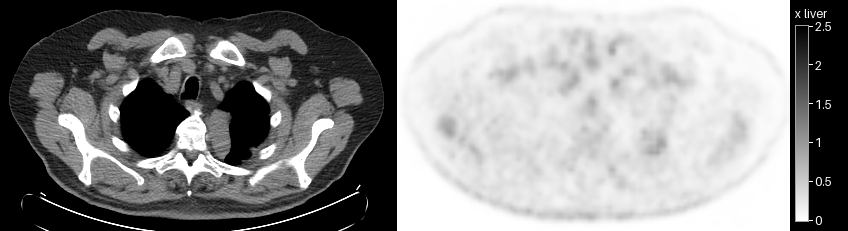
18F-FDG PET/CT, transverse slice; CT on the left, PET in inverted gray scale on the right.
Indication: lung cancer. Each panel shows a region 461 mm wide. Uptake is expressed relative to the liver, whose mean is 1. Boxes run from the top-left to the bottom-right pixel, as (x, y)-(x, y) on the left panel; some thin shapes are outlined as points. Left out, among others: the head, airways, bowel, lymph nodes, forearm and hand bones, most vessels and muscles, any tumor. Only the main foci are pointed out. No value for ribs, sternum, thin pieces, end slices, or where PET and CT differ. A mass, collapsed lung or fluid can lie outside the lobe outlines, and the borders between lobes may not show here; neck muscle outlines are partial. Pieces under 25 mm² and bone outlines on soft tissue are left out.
The slice passes through the thoracic inlet.
Left upper lobe: (221, 83)-(267, 145) and (226, 154)-(235, 162). The right upper lobe is at (121, 81)-(187, 154), mean uptake 0.2 times the liver's. Left thyroid lobe at (206, 64)-(213, 72). Aorta (211, 112)-(228, 144): mean uptake 0.2 times the liver's. The left deep back muscles are at (194, 172)-(222, 193), mean uptake 0.3 times the liver's. Right deep back muscles (156, 169)-(185, 193): mean uptake 0.2 times the liver's. The left clavicle is at (211, 42)-(244, 65), mean uptake 0.3 times the liver's. Right clavicle (150, 38)-(185, 61): mean uptake 0.3 times the liver's. The left scapula is at outline (323, 118) (331, 119) (333, 124) (318, 135) (306, 157) (304, 170) (310, 180) (305, 187) (300, 183) (297, 170) (288, 164) (275, 167) (251, 181) (260, 169) (281, 159) (291, 158) (301, 151) (311, 138) (313, 123), mean uptake 0.2 times the liver's. Right scapula, outline (64, 113) (77, 117) (89, 142) (134, 171) (141, 178) (141, 182) (104, 156) (96, 156) (90, 162) (90, 182) (82, 181) (79, 174) (83, 168) (83, 159) (74, 135) (58, 121) (59, 116), mean uptake 0.3 times the liver's. Vertebrae (parts of three levels), (179, 115)-(204, 129) and (178, 130)-(205, 149) and outline (179, 153) (188, 167) (202, 155) (220, 175) (215, 176) (202, 170) (192, 175) (189, 181) (187, 174) (177, 167) (162, 172) (157, 170), mean uptake 0.5 times the liver's. Right ribs at (123, 82)-(135, 95) and (110, 106)-(119, 122) and (113, 138)-(128, 151) and (139, 152)-(172, 167). Left ribs at (254, 83)-(269, 100) and (271, 113)-(280, 126) and (260, 145)-(274, 158) and outline (208, 153) (215, 160) (232, 167) (243, 169) (248, 173) (234, 174) (225, 172) (209, 160).